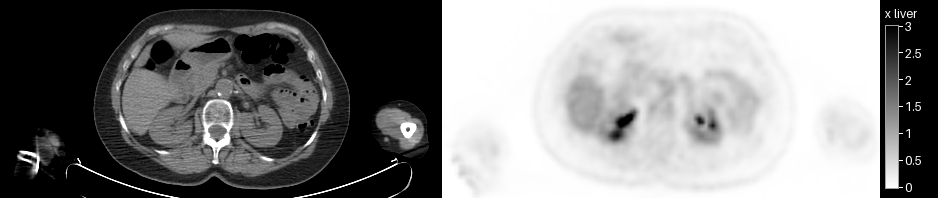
FDG PET/CT, axial view; left: CT; right: PET, darker meaning more uptake.
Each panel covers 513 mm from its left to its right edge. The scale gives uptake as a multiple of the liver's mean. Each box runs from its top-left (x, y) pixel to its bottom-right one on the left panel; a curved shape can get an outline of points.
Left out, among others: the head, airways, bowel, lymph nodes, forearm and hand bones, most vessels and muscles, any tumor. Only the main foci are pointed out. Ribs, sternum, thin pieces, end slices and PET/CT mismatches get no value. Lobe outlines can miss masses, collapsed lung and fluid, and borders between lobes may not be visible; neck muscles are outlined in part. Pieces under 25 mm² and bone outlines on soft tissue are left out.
The slice passes through the abdomen.
Left kidney (242, 105) to (282, 147): about 1.3 x liver. Right kidney (150, 107) to (191, 145): about 1.5 x liver. Liver (122, 50) to (176, 134) and (165, 31) to (209, 48): mean uptake on this slice 0.9 times the whole liver's mean. Pancreas, (187, 63) to (219, 88), about 0.6 x liver. Stomach with its contents (181, 37) to (233, 70): about 0.4 x liver. The aorta is at (215, 78) to (233, 97), about 0.9 x liver. The IVC is at (192, 86) to (206, 95). Left paraspinal muscles (221, 145) to (262, 174): about 0.3 x liver. Right paraspinal muscles (165, 146) to (210, 171): about 0.4 x liver. Left psoas muscle: (235, 115) to (239, 132). Right psoas muscle: (195, 117) to (200, 131). The left humerus is at (401, 122) to (415, 137). Vertebrae (parts of two levels) (202, 100) to (232, 144) and (207, 139) to (225, 163): about 0.7 x liver. Right ribs at (123, 63) to (127, 69) and (119, 116) to (126, 130) and (155, 150) to (167, 153). The left ribs are at (309, 53) to (314, 61) and (317, 70) to (321, 78) and (323, 89) to (325, 100) and (306, 132) to (316, 145) and (261, 157) to (273, 160).
On PET there is increased uptake at (255, 117) to (261, 124) and (267, 121) to (273, 128), in or next to the left kidney (highest among them: up to 2.8 x liver). On PET there is increased uptake at (168, 112) to (192, 139), in or next to the right kidney (peak above the display maximum of 3 x liver).